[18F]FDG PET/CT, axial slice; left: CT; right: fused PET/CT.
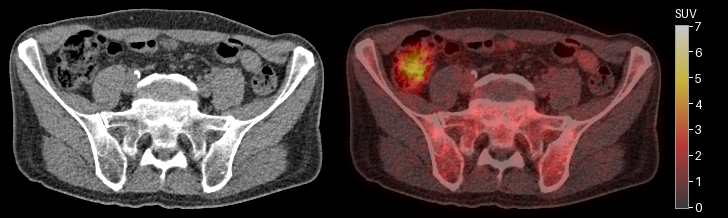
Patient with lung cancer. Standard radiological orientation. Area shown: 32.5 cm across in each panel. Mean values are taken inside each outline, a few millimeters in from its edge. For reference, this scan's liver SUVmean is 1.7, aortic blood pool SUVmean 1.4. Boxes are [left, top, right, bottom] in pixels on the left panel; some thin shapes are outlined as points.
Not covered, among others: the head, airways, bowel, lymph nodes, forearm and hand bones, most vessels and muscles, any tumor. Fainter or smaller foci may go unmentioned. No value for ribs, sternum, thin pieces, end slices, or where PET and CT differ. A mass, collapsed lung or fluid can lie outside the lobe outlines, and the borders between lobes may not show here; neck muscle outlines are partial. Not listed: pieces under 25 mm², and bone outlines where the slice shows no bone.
The slice passes through the pelvis.
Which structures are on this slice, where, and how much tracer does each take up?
| Structure | Location | Uptake |
|---|---|---|
| right iliac artery | [127, 68, 138, 77] | - |
| left iliac vein | [197, 81, 210, 96] | - |
| right iliac vein | [124, 78, 135, 93] | - |
| left paraspinal muscles | [168, 169, 198, 193] | mean SUV 0.6 |
| right paraspinal muscles | [128, 166, 156, 191] | mean SUV 0.7 |
| left gluteus maximus | [231, 146, 286, 190] | mean SUV 0.6 |
| right gluteus maximus | [40, 137, 96, 187] | mean SUV 0.6 |
| left gluteus medius | outline 308,75 313,80 309,100 289,130 250,156 239,159 237,154 245,137 277,111 | mean SUV 0.6 |
| right gluteus medius | outline 22,68 32,75 64,116 86,135 89,141 87,154 74,150 42,125 20,77 | mean SUV 0.6 |
| left psoas muscle | [210, 69, 243, 107] | mean SUV 0.9 |
| left iliacus muscle | outline 285,80 277,99 263,110 249,116 237,116 234,113 236,108 246,105 254,98 273,94 | mean SUV 0.8 |
| right iliopsoas muscle | [51, 66, 126, 111] | mean SUV 0.8 |
| left iliac bone | outline 298,46 312,54 313,64 277,107 244,132 233,154 229,179 220,188 205,191 202,162 211,145 224,136 231,118 249,120 266,111 278,99 287,84 294,48 | mean SUV 1.7 |
| right iliac bone | outline 28,38 35,40 44,76 58,96 82,114 101,114 104,128 126,160 126,177 118,190 97,176 93,149 85,129 40,84 19,56 19,45 | mean SUV 1.7 |
| sacrum | [102, 97, 230, 181] | mean SUV 1.9 |
| vertebra | [167, 74, 186, 82] and [137, 80, 146, 85] | - |
There is also increased uptake at [68, 54, 86, 79] (SUV up to 5.2 here), outside the named organs.